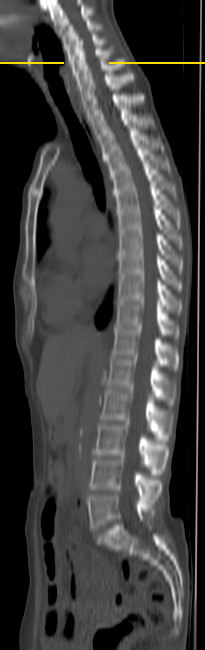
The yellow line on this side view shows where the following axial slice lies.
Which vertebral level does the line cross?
The line runs through the body of C5.
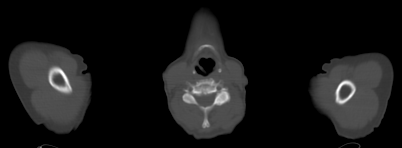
CT, axial slice, bone window.
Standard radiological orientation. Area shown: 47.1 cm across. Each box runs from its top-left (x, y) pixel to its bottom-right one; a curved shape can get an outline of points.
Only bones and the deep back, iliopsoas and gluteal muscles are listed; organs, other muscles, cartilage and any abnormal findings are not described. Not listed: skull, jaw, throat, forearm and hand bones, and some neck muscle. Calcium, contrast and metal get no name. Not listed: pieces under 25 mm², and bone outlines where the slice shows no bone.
Anatomy:
C5 vertebra: (182, 80) to (229, 114)
Part of C6: (202, 115) to (209, 127) and (216, 94) to (223, 99)
Left humerus: (335, 78) to (356, 104)
Right humerus: (47, 65) to (71, 93)
Left deep back muscles (part): (212, 110) to (225, 122)